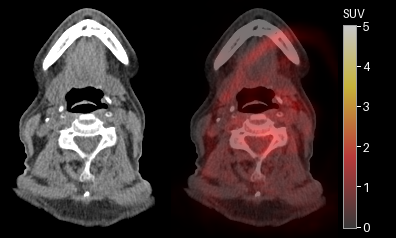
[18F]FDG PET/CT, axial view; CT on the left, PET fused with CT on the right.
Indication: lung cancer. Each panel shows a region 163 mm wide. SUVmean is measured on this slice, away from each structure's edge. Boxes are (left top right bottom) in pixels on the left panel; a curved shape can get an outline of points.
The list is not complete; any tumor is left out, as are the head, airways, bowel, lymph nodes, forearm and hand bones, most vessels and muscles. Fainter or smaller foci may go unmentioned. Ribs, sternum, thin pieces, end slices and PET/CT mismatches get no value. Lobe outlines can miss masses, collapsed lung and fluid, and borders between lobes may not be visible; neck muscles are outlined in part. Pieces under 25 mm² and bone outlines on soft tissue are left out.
Level of the middle cervical spine.
On this slice:
Cervical vertebrae (parts of two levels): (59 114 115 154) and (76 150 85 157) and (79 155 94 180); SUVmean 1.3